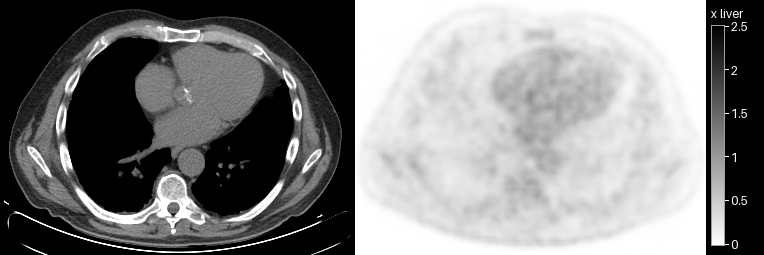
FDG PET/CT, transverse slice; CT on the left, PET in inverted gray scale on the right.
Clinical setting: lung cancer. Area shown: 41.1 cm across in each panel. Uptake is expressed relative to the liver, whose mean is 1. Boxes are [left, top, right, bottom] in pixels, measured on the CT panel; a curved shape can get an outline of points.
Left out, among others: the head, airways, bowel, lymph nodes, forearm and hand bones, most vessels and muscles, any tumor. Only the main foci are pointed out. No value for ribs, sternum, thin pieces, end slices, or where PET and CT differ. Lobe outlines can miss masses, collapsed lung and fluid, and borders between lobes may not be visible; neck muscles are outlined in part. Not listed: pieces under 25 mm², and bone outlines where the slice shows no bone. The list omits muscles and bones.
The slice passes through the chest.
The left lower lobe is at [192, 134, 285, 214], mean uptake 0.3 times the liver's. The right lower lobe is at [67, 120, 170, 212], mean uptake 0.4 times the liver's. The right middle lobe is at [67, 38, 156, 128], mean uptake 0.3 times the liver's. Left upper lobe [229, 82, 292, 146]: mean uptake 0.3 times the liver's. Myocardium outline 234,54 247,56 260,66 262,84 246,114 230,126 219,128 218,124 234,114 246,100 255,80 253,69 241,61 229,62 219,69 206,86 191,86 214,62: mean uptake 0.6 times the liver's. The left atrium is at [157, 105, 217, 144], mean uptake 0.8 times the liver's. The right atrium is at [135, 66, 172, 113], mean uptake 0.7 times the liver's. Left ventricle [190, 62, 254, 124]: mean uptake 0.7 times the liver's. Right ventricle, [163, 45, 230, 85], mean uptake 0.7 times the liver's. Aorta, [178, 149, 205, 176], mean uptake 0.8 times the liver's.